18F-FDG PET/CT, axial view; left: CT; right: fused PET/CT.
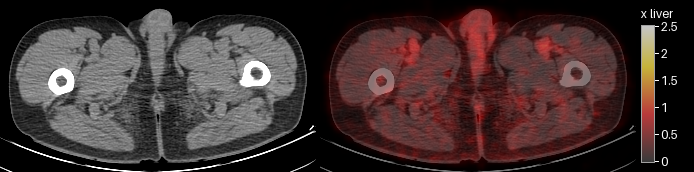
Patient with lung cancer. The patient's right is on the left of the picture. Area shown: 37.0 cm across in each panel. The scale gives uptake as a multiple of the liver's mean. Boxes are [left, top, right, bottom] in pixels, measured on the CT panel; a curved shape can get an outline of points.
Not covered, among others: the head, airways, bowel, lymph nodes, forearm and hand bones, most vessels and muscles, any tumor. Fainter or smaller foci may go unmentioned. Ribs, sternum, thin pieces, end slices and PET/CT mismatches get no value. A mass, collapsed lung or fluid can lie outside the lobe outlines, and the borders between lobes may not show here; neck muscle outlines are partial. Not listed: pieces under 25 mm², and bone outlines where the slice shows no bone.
Level of the upper thighs, below the pelvic bones.
| Structure | Location | Uptake |
|---|---|---|
| left gluteus maximus | [189, 100, 268, 147] | mean uptake 0.3 times the liver's |
| right gluteus maximus | [51, 108, 129, 148] | mean uptake 0.3 times the liver's |
| left femur | [240, 61, 270, 86] | mean uptake 0.2 times the liver's |
| right femur | [48, 68, 73, 94] | mean uptake 0.3 times the liver's |